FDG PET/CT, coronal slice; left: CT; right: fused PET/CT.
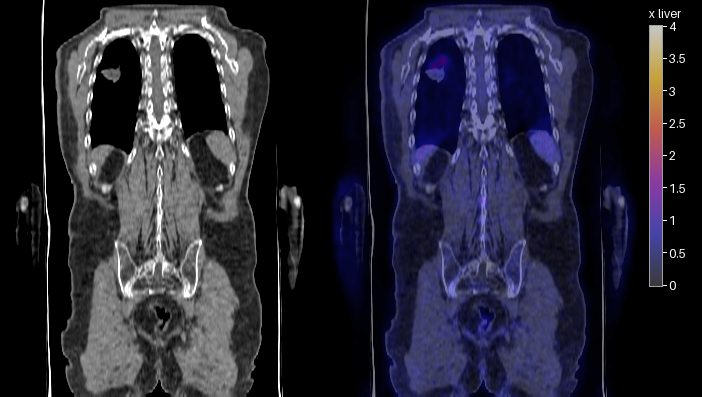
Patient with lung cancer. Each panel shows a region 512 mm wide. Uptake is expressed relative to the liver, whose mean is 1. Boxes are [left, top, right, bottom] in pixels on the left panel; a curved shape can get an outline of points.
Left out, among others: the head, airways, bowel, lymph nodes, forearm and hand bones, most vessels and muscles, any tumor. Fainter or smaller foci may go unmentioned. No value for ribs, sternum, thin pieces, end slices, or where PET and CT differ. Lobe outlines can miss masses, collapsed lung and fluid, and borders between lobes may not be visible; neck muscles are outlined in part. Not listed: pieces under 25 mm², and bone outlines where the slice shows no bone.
The plane lies in the back part of the trunk.
| Structure | Location | Uptake |
|---|---|---|
| liver | [93, 147, 110, 158] | - |
| lower lobe of the left lung | [174, 34, 225, 137] | about 0.3 x liver |
| lower lobe of the right lung | [91, 50, 140, 152] | about 0.4 x liver |
| upper lobe of the right lung | outline 114,41 127,41 128,44 131,44 132,49 129,52 124,52 123,55 113,55 109,62 104,63 104,68 98,71 103,53 | - |
| spleen | [206, 131, 231, 162] | about 0.8 x liver |
| left paraspinal muscles | [163, 147, 198, 262] and [158, 13, 175, 27] | about 0.4 x liver |
| right paraspinal muscles | [119, 147, 156, 262] and [132, 16, 151, 30] | about 0.4 x liver |
| left gluteus maximus | [177, 263, 235, 393] | about 0.4 x liver |
| right gluteus maximus | [84, 259, 140, 390] | about 0.4 x liver |
| left gluteus medius | [201, 250, 208, 262] | - |
| right gluteus medius | [112, 253, 114, 258] | - |
| left iliac bone | [180, 241, 201, 296] | about 0.5 x liver |
| right iliac bone | [115, 241, 136, 293] | about 0.4 x liver |
| sacrum | [128, 253, 185, 296] | about 0.3 x liver |
| left scapula | outline 202,19 205,19 211,28 215,28 220,34 220,37 223,38 227,47 227,58 234,59 236,63 236,74 234,74 226,62 226,47 223,46 222,41 219,40 214,30 208,30 207,27 204,27 | - |
| right scapula | outline 105,28 106,33 102,43 92,43 87,50 84,59 85,71 79,80 77,77 78,69 79,66 83,65 83,56 85,55 87,47 94,38 99,37 99,34 101,34 | - |
| vertebrae (parts of 15 levels) | [153, 9, 156, 15] and [149, 22, 157, 30] and [132, 28, 174, 40] and [160, 38, 164, 49] and [143, 41, 149, 49] and [146, 56, 150, 71] and [160, 56, 166, 71] and [146, 72, 151, 83] and [160, 72, 166, 83] and [148, 88, 151, 96] and [163, 88, 167, 96] and [146, 100, 152, 118] and [164, 100, 169, 112] and [142, 116, 173, 140] and [155, 144, 163, 158] and [157, 166, 162, 180] and [157, 184, 161, 199] and [157, 203, 161, 218] and [157, 219, 160, 237] and [156, 238, 162, 252] | - |
| right ribs | [103, 28, 129, 43] and [133, 38, 140, 46] and [141, 53, 145, 62] and [94, 56, 101, 65] and [142, 69, 145, 77] and [89, 75, 94, 83] and [142, 84, 146, 93] and [87, 94, 91, 102] and [139, 100, 145, 108] and [86, 109, 91, 121] and [135, 119, 141, 127] and [85, 134, 89, 146] and [128, 147, 134, 162] and [89, 163, 94, 174] and [102, 184, 109, 193] | - |
| left ribs | outline 180,25 188,25 189,28 195,28 196,31 207,31 214,43 212,43 211,40 207,40 206,37 201,37 200,33 180,33 179,30 178,33 176,33 and [165, 38, 173, 49] and [212, 50, 219, 58] and [165, 53, 170, 62] and [217, 66, 222, 74] and [167, 69, 170, 77] and [168, 81, 172, 93] and [221, 84, 225, 96] and [170, 97, 175, 108] and [226, 103, 229, 115] and [176, 119, 181, 127] and [229, 128, 233, 140] and [182, 144, 188, 155] and [231, 163, 234, 174] and [217, 184, 222, 190] | - |